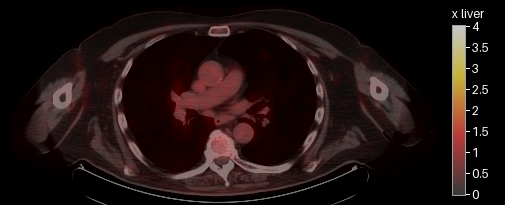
18F-FDG PET/CT, axial slice; PET fused with CT.
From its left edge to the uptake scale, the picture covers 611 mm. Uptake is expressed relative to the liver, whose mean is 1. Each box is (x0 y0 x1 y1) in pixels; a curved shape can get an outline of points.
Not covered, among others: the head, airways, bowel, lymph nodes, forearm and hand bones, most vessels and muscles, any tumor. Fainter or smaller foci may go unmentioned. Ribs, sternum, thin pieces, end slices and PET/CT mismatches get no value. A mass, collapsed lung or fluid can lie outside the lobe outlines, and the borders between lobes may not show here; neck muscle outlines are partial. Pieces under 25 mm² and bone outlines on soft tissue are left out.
Thoracic level.
| Structure | Location | Uptake |
|---|---|---|
| left lower lobe | (242 99 315 164) | mean uptake 0.2 times the liver's |
| right lower lobe | (130 116 214 170) | mean uptake 0.2 times the liver's |
| right middle lobe | (124 69 186 120) | mean uptake 0.2 times the liver's |
| left upper lobe | (219 30 315 111) | mean uptake 0.2 times the liver's |
| right upper lobe | (127 35 217 88) and (126 110 138 123) | mean uptake 0.2 times the liver's |
| aorta | (198 61 223 85) and (232 122 253 143) | mean uptake 0.7 times the liver's |
| pulmonary artery | (184 71 240 109) | mean uptake 0.7 times the liver's |
| left deep back muscles | (229 171 257 183) | mean uptake 0.3 times the liver's |
| right deep back muscles | (194 172 221 185) | mean uptake 0.3 times the liver's |
| left humerus | (370 77 387 99) | mean uptake 0.3 times the liver's |
| right humerus | (54 83 71 107) | mean uptake 0.3 times the liver's |
| left scapula | (309 162 315 170) | - |
| right scapula | (125 168 128 173) | - |
| sternum | (209 26 229 36) | - |
| vertebrae (parts of two levels) | (208 133 233 158) and (223 162 233 168) and (211 164 217 167) and (211 166 232 184) | mean uptake 0.8 times the liver's |
| right ribs | (146 37 162 47) and (122 60 131 76) and (115 89 120 104) and (118 114 126 132) and (129 143 146 164) and outline 205,152 210,159 210,163 203,171 189,177 173,177 200,166 205,161 | - |
| left ribs | (282 38 296 49) and (308 60 316 74) and (317 85 322 97) and (315 108 323 123) and (303 131 316 152) and outline 235,153 241,160 259,166 276,167 287,163 290,166 279,172 255,172 238,165 232,159 | - |